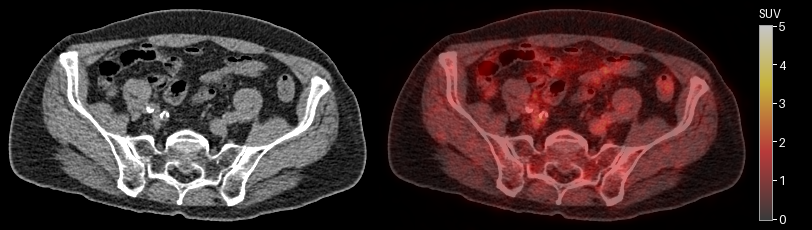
FDG PET/CT, axial slice; left: CT; right: fused PET/CT.
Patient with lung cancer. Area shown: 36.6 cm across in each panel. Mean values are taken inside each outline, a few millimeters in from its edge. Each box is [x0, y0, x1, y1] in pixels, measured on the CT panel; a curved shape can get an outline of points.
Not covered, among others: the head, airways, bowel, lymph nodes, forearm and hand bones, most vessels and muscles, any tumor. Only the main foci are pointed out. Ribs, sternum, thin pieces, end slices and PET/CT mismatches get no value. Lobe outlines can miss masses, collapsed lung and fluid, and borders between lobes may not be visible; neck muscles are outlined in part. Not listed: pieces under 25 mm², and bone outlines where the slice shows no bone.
Pelvis.
The left iliac artery is at [226, 112, 237, 122]. The right iliac artery is at [146, 103, 156, 111]. Left iliac vein: [211, 118, 228, 136]. Right iliac vein: [152, 108, 157, 117]. The left deep back muscles are at [188, 189, 214, 205], SUVmean 0.9. Right deep back muscles, [146, 181, 176, 200], SUVmean 0.9. Left gluteus maximus [249, 174, 299, 202]: SUVmean 0.6. The right gluteus maximus is at [54, 149, 116, 193], SUVmean 0.6. Left gluteus medius outline 328,103 333,106 336,127 327,150 310,162 282,168 265,179 252,182 252,174 263,158 313,129: SUVmean 0.8. Right gluteus medius, outline 49,89 56,92 65,107 104,143 116,163 113,170 49,133 41,111 43,95, SUVmean 0.9. Right gluteus minimus at [58, 71, 67, 99]. Left iliacus, outline 305,89 307,105 301,122 284,133 252,144 249,134 257,124 271,117 294,119 297,103, SUVmean 0.8. The left psoas is at [234, 89, 261, 120], SUVmean 1.2. Right iliopsoas [78, 80, 150, 133]: SUVmean 0.9. Left ilium outline 315,75 325,80 328,88 316,103 308,127 280,140 263,153 245,180 242,199 228,205 222,194 226,174 242,159 246,148 265,145 302,122: SUVmean 1.2. The right ilium is at outline 69,51 77,52 80,102 108,131 127,138 128,150 141,161 144,185 136,196 118,187 120,169 111,145 94,123 69,100 68,74 60,60 60,55, SUVmean 1.1. Sacrum, [128, 131, 244, 200], SUVmean 1.2.